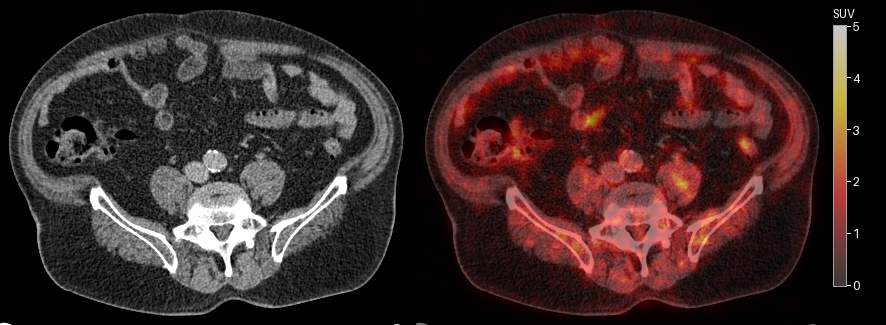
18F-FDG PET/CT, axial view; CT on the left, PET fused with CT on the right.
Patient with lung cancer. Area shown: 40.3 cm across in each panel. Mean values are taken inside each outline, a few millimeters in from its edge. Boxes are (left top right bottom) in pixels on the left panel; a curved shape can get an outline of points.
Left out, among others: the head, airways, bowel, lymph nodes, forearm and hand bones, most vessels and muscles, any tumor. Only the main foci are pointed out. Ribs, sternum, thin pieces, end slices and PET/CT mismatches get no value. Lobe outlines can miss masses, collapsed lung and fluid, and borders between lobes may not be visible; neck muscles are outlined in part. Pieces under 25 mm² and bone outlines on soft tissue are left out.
Level of the iliac crests.
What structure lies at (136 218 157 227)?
Right iliacus.
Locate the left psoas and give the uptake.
At (244 161 283 202); SUVmean 1.8.
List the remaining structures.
Vertebra: outline 239,200 244,201 250,213 260,217 264,225 247,235 250,247 244,239 235,243 229,255 230,274 227,276 224,258 218,251 204,248 195,240 185,239 173,231 188,222 188,214 195,205 204,208 232,206; SUVmean 1.3
Left gluteus medius: (288 200 346 253); SUVmean 1.1
Right psoas: (153 168 187 210); SUVmean 1.4
Right ilium: outline 94,186 100,186 113,207 131,223 163,235 177,258 174,273 165,267 154,248 100,208 91,205 90,191; SUVmean 1.7
Left ilium: outline 338,175 346,178 346,191 338,194 317,216 299,228 284,248 281,261 275,262 271,256 275,226 279,221 309,211; SUVmean 1.7
Left common iliac artery: (218 158 226 170)
Aorta: (205 152 224 170)
Left deep back muscles: (233 248 272 287); SUVmean 1.2
Inferior vena cava: (185 161 207 182); SUVmean 1.2
Right gluteus medius: (90 212 158 265); SUVmean 1.1
Right deep back muscles: (181 249 221 290); SUVmean 1.2